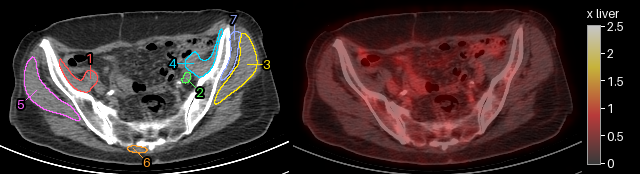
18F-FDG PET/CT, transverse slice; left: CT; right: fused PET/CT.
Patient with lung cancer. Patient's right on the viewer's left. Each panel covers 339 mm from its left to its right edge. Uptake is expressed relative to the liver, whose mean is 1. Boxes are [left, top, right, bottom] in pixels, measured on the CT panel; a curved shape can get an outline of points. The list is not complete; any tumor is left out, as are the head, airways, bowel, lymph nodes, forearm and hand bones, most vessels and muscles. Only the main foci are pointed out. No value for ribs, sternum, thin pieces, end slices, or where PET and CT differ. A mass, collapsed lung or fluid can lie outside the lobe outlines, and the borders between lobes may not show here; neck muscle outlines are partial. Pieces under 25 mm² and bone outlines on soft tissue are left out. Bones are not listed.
Pelvis.
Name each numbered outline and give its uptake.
1: right iliopsoas, mean uptake 0.3 times the liver's
2: left iliac vein
3: left gluteus medius, mean uptake 0.3 times the liver's
4: left iliopsoas, mean uptake 0.3 times the liver's
5: right gluteus medius, mean uptake 0.3 times the liver's
6: right deep back muscles
7: left gluteus minimus
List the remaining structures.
Left iliac artery: [185, 67, 190, 71]
Right iliac artery: [104, 84, 115, 96]
Right iliac vein: [96, 86, 104, 93]
Left deep back muscles: [161, 145, 170, 149]
Left gluteus maximus: outline 238,94 241,94 241,106 234,119 208,135 189,140 222,105; mean uptake 0.2 times the liver's
Right gluteus maximus: outline 45,115 68,120 115,150 99,149 56,133 44,122; mean uptake 0.2 times the liver's
Right gluteus minimus: outline 39,51 43,52 48,72 65,98 50,87 44,79 39,64